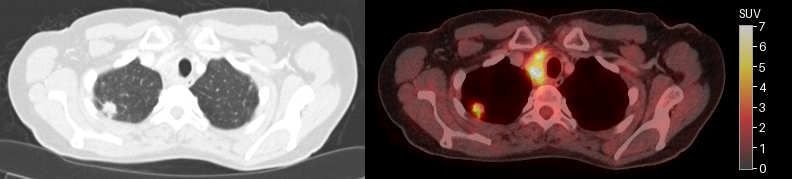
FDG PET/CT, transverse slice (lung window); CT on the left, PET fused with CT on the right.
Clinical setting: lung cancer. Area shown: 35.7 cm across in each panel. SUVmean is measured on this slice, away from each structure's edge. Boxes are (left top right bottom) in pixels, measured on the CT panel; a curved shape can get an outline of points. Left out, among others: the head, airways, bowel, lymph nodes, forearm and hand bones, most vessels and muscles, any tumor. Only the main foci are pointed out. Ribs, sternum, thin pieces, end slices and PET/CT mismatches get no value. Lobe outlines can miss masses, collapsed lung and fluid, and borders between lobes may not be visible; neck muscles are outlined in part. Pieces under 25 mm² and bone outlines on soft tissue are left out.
Lower neck and top of the chest.
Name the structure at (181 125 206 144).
Left deep back muscles, SUVmean 1.2.
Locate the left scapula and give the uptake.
Outline 301,86 309,87 313,98 299,110 300,127 295,145 287,148 290,132 286,128 275,129 247,160 248,150 283,117 289,101; SUVmean 1.4.
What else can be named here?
Left ribs: (227 57 249 72) and (259 88 268 104) and (193 100 200 114) and (247 116 263 132)
Right deep back muscles: (144 124 172 143); SUVmean 1.1
Right clavicle: (138 27 167 48); SUVmean 1.2
Right ribs: (115 56 134 68) and (85 71 95 89) and (155 98 162 110) and (85 99 95 115)
Vertebrae (parts of two levels): (165 85 191 100) and (152 102 204 130)
Right scapula: outline 54,90 64,92 67,112 82,130 107,133 121,142 117,144 86,136 80,147 74,146 71,142 74,129 65,115 63,104 49,97
Left clavicle: (195 28 220 50); SUVmean 1.2
Right upper lobe: (93 59 161 123); SUVmean 0.6
Left upper lobe: (190 57 258 129); SUVmean 0.6
There is a focus of increased uptake in the lower neck or upper chest, near the midline, next to the spine and the right upper lobe (peak above SUV 7, the top of the scale), at (157 50 178 86). Focal uptake in the chest, right of the midline, next to the right upper lobe, at (103 104 112 117): peak SUV 5.1 in this picture.